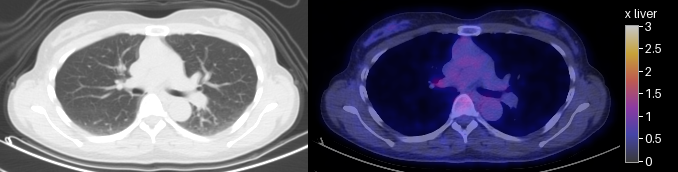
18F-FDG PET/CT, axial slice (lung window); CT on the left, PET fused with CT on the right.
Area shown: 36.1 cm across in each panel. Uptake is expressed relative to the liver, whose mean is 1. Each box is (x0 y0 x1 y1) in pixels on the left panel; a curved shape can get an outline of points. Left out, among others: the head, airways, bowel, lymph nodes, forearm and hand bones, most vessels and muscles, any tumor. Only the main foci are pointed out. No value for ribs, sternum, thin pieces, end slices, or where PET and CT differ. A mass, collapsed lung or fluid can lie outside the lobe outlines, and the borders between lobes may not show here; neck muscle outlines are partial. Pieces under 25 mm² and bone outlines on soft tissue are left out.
The slice passes through the chest.
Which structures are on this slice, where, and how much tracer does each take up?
[{"structure": "left lower lobe", "location": "(178 101 242 136)", "uptake": "mean uptake 0.3 times the liver's"}, {"structure": "right lower lobe", "location": "(66 94 141 134)", "uptake": "mean uptake 0.3 times the liver's"}, {"structure": "left upper lobe", "location": "(164 33 256 111)", "uptake": "mean uptake 0.2 times the liver's"}, {"structure": "right upper lobe", "location": "(55 33 145 111)", "uptake": "mean uptake 0.2 times the liver's"}, {"structure": "aorta", "location": "(141 41 163 65) and (169 98 190 120)", "uptake": "mean uptake 0.7 times the liver's"}, {"structure": "pulmonary artery", "location": "(144 56 189 89) and (192 93 204 103)", "uptake": "mean uptake 0.7 times the liver's"}, {"structure": "left deep back muscles", "location": "(157 131 186 148)", "uptake": "mean uptake 0.4 times the liver's"}, {"structure": "right deep back muscles", "location": "(124 131 149 149)", "uptake": "mean uptake 0.5 times the liver's"}, {"structure": "left scapula", "location": "(228 103 276 146)"}, {"structure": "right scapula", "location": "(32 106 81 146)"}, {"structure": "sternum", "location": "(145 25 168 35)"}, {"structure": "vertebrae (parts of two levels)", "location": "(140 94 163 116) and (156 121 163 128) and (140 123 147 128) and (140 124 164 140)"}, {"structure": "right ribs", "location": "(60 51 72 62) and (49 68 55 80) and (48 87 55 100) and (57 108 69 125) and outline 138,115 141,118 139,123 125,136 110,141 92,140 92,137 109,137 122,132 132,125"}, {"structure": "left ribs", "location": "(241 44 252 56) and (257 67 262 81) and (254 89 261 106) and outline 165,113 183,130 207,140 198,140 179,133 164,119 and (232 114 247 132)"}]